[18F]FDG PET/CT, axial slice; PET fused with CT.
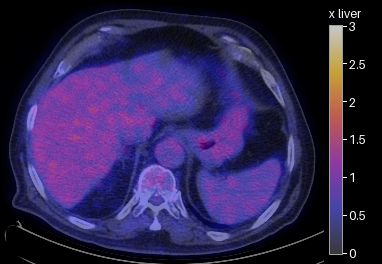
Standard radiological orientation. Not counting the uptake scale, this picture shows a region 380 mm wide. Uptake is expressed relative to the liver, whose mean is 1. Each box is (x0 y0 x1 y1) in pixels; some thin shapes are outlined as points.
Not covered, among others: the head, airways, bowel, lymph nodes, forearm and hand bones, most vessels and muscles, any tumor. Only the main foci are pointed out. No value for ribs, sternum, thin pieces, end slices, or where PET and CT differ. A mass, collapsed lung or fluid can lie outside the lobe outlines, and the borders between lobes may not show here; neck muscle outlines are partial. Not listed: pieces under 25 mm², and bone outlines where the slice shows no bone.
Abdominal level.
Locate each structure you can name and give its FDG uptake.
| Structure | Location | Uptake |
|---|---|---|
| right adrenal gland | (117 145 126 162) | - |
| liver | (32 50 202 208) | here 1.0 times the whole liver's mean |
| left lower lobe | (207 223 215 227) | - |
| spleen | (196 159 280 223) | mean uptake 0.8 times the liver's |
| stomach | (176 106 247 168) and (187 59 200 72) | mean uptake 0.9 times the liver's |
| aorta | (155 140 184 167) | mean uptake 0.8 times the liver's |
| inferior vena cava | (121 124 147 140) | mean uptake 0.8 times the liver's |
| left deep back muscles | (160 215 199 241) | mean uptake 0.4 times the liver's |
| right deep back muscles | (108 214 150 235) | mean uptake 0.6 times the liver's |
| vertebrae (parts of two levels) | (132 165 178 218) and (150 217 160 230) | mean uptake 0.8 times the liver's |
| right ribs | (55 62 64 75) and (27 104 35 130) and (29 166 45 198) and (117 191 138 218) and (69 217 94 228) | - |
| left ribs | (265 78 283 105) and (287 138 293 171) and (175 192 187 217) and outline 276,201 279,202 272,214 258,226 251,228 and (207 232 228 240) | - |